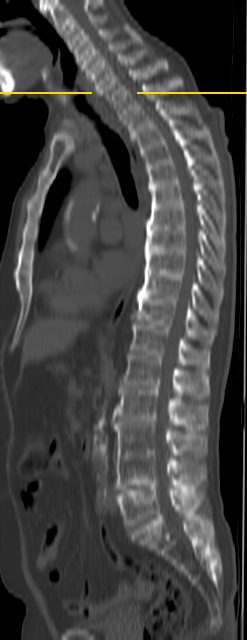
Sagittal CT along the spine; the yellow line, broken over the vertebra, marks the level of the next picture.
Level: C7.
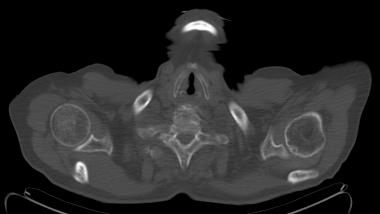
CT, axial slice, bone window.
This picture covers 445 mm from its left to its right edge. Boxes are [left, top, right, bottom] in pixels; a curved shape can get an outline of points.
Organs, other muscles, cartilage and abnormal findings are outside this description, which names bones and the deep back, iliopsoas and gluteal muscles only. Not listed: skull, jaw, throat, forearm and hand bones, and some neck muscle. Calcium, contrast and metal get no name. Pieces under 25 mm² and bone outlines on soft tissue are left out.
On this slice:
C7 vertebra: [172, 106, 206, 129]
Part of T1: outline 172,125 189,130 176,135 183,145 194,138 191,130 197,127 203,133 217,136 219,144 203,144 191,155 187,166 182,168 176,153 156,139 162,133 167,133
Part of T2: [150, 148, 159, 156]
Left 1st rib: [215, 134, 228, 142]
Right 1st rib: [137, 126, 170, 137]
Left clavicle: [230, 103, 249, 133]
Right clavicle: [132, 91, 150, 116]
Left humerus: [284, 110, 325, 158]
Right humerus: [51, 104, 90, 148]
Left scapula: [260, 132, 291, 158] and [288, 168, 317, 182]
Right scapula: [73, 134, 112, 153] and [71, 161, 87, 182]
Left deep back muscles: [190, 149, 212, 176]
Right deep back muscles: [155, 148, 176, 174]